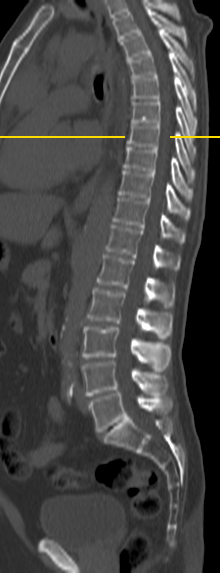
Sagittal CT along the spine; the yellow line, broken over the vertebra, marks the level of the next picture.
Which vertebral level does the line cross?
The slice is at T8.
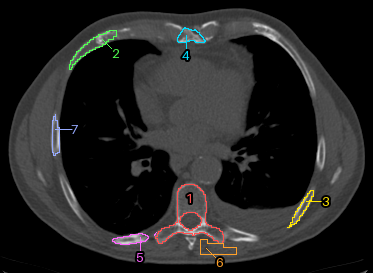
CT, axial slice, bone window.
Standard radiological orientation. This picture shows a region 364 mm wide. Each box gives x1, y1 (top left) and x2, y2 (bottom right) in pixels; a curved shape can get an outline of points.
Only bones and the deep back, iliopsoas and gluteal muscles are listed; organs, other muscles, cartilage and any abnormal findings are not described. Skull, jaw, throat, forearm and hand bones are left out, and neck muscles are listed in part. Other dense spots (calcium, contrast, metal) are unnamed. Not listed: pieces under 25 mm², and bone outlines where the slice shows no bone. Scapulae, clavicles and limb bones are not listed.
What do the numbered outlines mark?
1: T8 vertebra
2: right 5th rib
3: left 7th rib
4: sternum
5: right 8th rib
6: left deep back muscles
7: right 6th rib
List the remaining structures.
Part of T7: x1=186 y1=236 x2=196 y2=249
Left 5th rib: outline 255,24 266,25 276,31 296,51 313,84 314,96 294,57 274,39 257,32
Left 6th rib: x1=317 y1=137 x2=325 y2=170
Left 8th rib: x1=222 y1=227 x2=259 y2=241
Right 7th rib: x1=60 y1=176 x2=85 y2=223
Right deep back muscles: x1=150 y1=239 x2=186 y2=258